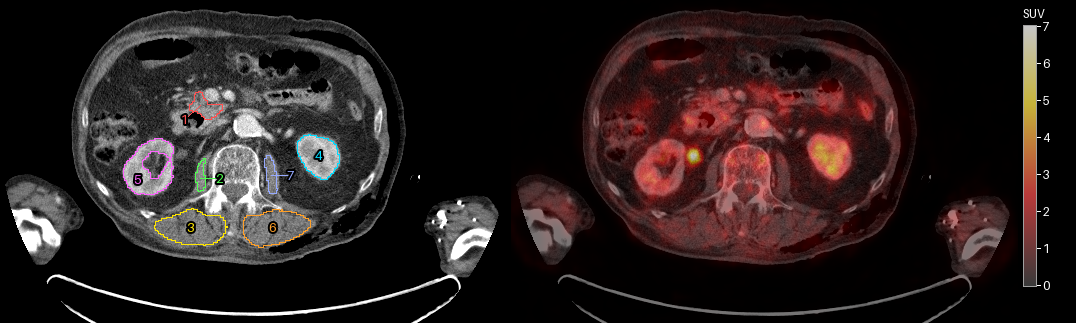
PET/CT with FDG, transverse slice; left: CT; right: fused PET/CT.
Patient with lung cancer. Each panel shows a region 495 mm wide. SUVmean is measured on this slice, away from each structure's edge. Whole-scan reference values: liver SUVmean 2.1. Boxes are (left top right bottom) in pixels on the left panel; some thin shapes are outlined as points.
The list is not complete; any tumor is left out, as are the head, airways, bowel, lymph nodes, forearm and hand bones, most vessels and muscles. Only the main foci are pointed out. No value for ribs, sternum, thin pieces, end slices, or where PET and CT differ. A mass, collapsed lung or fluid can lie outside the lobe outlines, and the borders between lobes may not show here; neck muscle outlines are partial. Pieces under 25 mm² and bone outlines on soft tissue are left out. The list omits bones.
The slice passes through the abdomen.
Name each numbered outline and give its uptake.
1: pancreas, SUVmean 2.0, similar to the liver
2: right psoas
3: right deep back muscles, SUVmean 1.0
4: left kidney, SUVmean 3.5, above the liver
5: right kidney, SUVmean 2.2, similar to the liver
6: left deep back muscles, SUVmean 0.8
7: left psoas
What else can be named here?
Left adrenal gland: (268 109 280 116)
Aorta: (234 114 257 137); SUVmean 1.9, similar to the liver
Inferior vena cava: (203 123 213 133)
Increased uptake in or close to the left kidney lies at (305 145 316 161) and (317 156 324 172); highest among them: peak SUV 4.8 in this picture. Increased uptake in or close to the right kidney lies at (177 149 188 163); peak above SUV 7, the top of the scale.